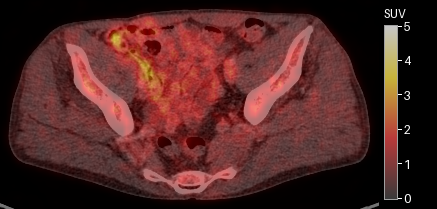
[18F]FDG PET/CT, axial slice; fused image.
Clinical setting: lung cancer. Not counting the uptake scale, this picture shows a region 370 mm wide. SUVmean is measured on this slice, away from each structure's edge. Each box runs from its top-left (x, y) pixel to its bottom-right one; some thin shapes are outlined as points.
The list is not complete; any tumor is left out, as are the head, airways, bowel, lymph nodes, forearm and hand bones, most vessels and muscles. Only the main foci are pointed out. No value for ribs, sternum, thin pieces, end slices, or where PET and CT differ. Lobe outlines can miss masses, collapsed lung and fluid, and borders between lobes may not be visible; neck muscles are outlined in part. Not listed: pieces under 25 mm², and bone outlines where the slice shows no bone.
The slice passes through the pelvis.
Left external iliac artery: (228, 56) to (235, 64). Right external iliac artery: (137, 77) to (144, 87). Left external iliac vein at (225, 65) to (233, 82). The right iliac vein is at (139, 88) to (146, 98). The left gluteus maximus is at (234, 117) to (358, 186), SUVmean about 0.6. Right gluteus maximus, outline (25, 119) (106, 148) (135, 168) (146, 184) (133, 186) (106, 173) (30, 152) (20, 141) (20, 125), SUVmean about 0.5. Left gluteus medius, (268, 45) to (350, 129), SUVmean about 0.8. Right gluteus medius, outline (39, 53) (46, 54) (50, 79) (59, 99) (101, 126) (106, 136) (97, 138) (78, 130) (59, 129) (39, 121) (25, 110) (28, 70) (31, 60), SUVmean about 0.7. Left gluteus minimus, outline (314, 36) (320, 36) (326, 47) (318, 59) (312, 82) (297, 95) (282, 101) (284, 94) (304, 73) (307, 43), SUVmean about 0.8. The right gluteus minimus is at outline (51, 46) (58, 46) (66, 54) (72, 81) (79, 92) (98, 108) (99, 116) (79, 109) (65, 98) (57, 82), SUVmean about 0.6. Left iliopsoas (233, 22) to (303, 87): SUVmean about 0.8. The right iliopsoas is at (68, 31) to (135, 98), SUVmean about 0.8. Left ilium, outline (307, 26) (312, 30) (301, 57) (300, 76) (275, 99) (266, 115) (253, 124) (245, 116) (248, 94) (281, 67) (291, 42), SUVmean about 1.5. Right ilium outline (68, 43) (84, 51) (96, 78) (126, 103) (132, 119) (132, 130) (127, 135) (116, 132) (99, 106) (77, 87): SUVmean about 1.6. Sacrum (144, 168) to (235, 193): SUVmean about 1.3.